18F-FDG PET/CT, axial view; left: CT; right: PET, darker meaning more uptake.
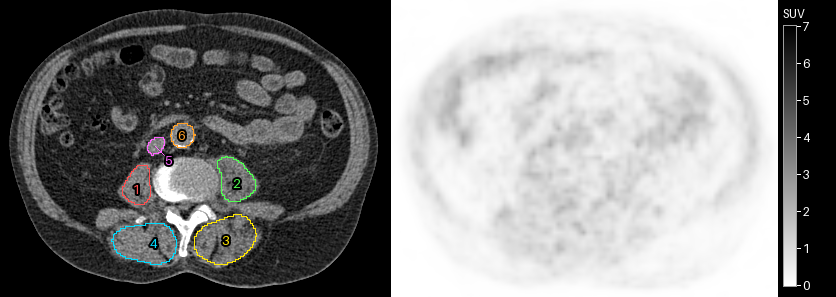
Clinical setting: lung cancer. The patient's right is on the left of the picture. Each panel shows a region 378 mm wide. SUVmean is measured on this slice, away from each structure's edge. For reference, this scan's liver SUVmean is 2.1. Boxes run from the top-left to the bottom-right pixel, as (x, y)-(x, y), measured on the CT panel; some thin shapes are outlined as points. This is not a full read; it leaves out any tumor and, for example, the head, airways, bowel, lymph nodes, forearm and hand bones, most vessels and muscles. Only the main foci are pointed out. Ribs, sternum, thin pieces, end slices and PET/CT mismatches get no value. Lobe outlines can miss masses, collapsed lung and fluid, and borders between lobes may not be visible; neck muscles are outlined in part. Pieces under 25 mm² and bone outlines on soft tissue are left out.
The slice passes through the abdomen.
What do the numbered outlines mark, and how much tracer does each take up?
1: right psoas muscle, mean SUV 1.1
2: left psoas muscle, mean SUV 1.0
3: left paraspinal muscles, mean SUV 0.8
4: right paraspinal muscles, mean SUV 1.0
5: IVC, mean SUV 1.7, below the liver
6: aorta, mean SUV 1.5, below the liver
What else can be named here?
Vertebrae (parts of two levels): (153, 166)-(183, 201) and (199, 205)-(215, 219) and outline (196, 211) (203, 213) (207, 219) (195, 225) (186, 245) (186, 255) (181, 255) (179, 246) (182, 233) (175, 224) (168, 221) (167, 214) (175, 214) (189, 222) and (136, 217)-(143, 221); mean SUV 1.3